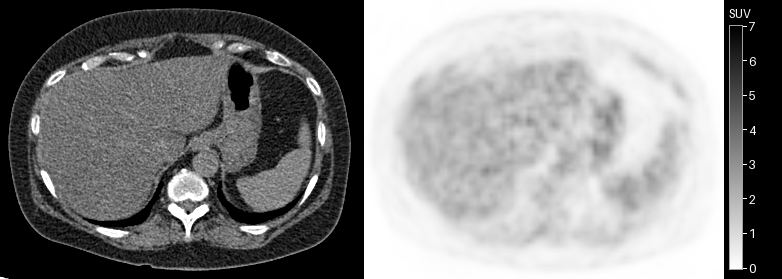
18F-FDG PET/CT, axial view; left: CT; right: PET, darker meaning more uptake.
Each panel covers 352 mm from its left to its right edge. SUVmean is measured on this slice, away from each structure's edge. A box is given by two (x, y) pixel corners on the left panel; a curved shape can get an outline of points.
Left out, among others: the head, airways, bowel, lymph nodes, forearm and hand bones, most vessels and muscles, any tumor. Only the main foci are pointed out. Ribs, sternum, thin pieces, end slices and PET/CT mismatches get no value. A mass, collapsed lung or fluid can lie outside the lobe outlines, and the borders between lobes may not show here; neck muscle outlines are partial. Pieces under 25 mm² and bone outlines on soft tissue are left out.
Level of the lung bases and upper abdomen.
On this slice:
- Liver: (39, 55)-(233, 219); SUVmean 1.9
- Left lower lobe: outline (219, 186) (222, 196) (231, 206) (248, 214) (278, 211) (296, 200) (289, 210) (270, 219) (255, 223) (243, 222) (234, 219) (220, 200) (217, 193)
- Right lower lobe: outline (160, 183) (161, 188) (158, 190) (156, 199) (141, 222) (132, 225) (103, 225) (96, 222) (125, 220) (138, 214) (153, 199)
- Spleen: (236, 124)-(310, 210); SUVmean 2.0
- Stomach: (205, 63)-(261, 171); SUVmean 1.9
- Aorta: (193, 152)-(218, 177); SUVmean 2.0
- Inferior vena cava: (156, 141)-(169, 154)
- Left deep back muscles: (194, 218)-(244, 245); SUVmean 1.1
- Right deep back muscles: (131, 218)-(182, 246); SUVmean 1.3
- Vertebrae (parts of two levels): (170, 178)-(175, 193) and (170, 204)-(179, 214) and outline (205, 206) (207, 209) (205, 213) (190, 224) (189, 233) (186, 233) (183, 221) (174, 216) (174, 208) (181, 209) (186, 215) (189, 215) (196, 211) (197, 207) (199, 210) (203, 210)
- Right ribs: (48, 72)-(64, 85) and (33, 115)-(38, 134) and (42, 170)-(56, 197) and (99, 227)-(128, 236)
- Left ribs: (268, 52)-(290, 65) and (307, 78)-(319, 94) and (319, 123)-(324, 145) and (299, 177)-(316, 205) and (240, 226)-(267, 233)